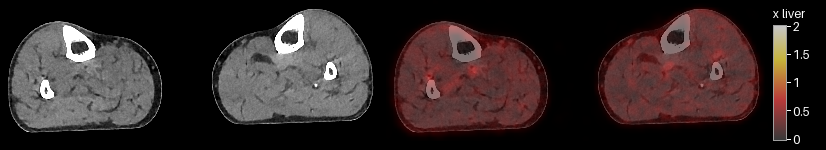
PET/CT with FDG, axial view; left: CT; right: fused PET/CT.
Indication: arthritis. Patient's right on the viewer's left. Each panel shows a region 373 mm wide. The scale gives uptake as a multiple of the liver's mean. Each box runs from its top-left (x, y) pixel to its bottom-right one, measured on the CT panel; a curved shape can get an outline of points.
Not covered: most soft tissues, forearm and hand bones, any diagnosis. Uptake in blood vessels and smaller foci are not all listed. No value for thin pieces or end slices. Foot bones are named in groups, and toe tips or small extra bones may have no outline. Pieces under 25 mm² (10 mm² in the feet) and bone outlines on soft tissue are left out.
The slice passes through the lower legs.
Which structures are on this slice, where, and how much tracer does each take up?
Left fibula at (324, 62) to (337, 79). The right fibula is at (40, 79) to (53, 98). The left tibia is at (275, 14) to (305, 53), about 0.1 x liver. Right tibia, (63, 25) to (94, 62), about 0.1 x liver.